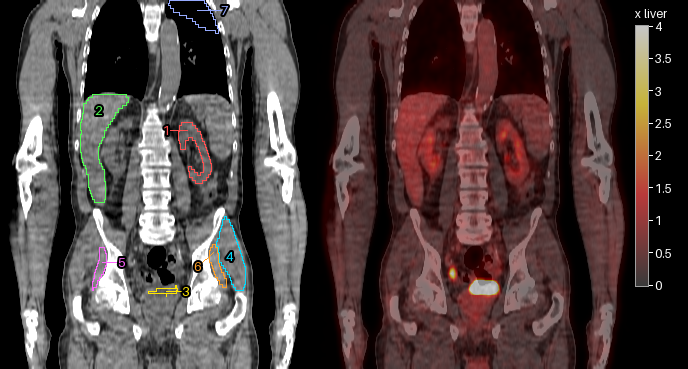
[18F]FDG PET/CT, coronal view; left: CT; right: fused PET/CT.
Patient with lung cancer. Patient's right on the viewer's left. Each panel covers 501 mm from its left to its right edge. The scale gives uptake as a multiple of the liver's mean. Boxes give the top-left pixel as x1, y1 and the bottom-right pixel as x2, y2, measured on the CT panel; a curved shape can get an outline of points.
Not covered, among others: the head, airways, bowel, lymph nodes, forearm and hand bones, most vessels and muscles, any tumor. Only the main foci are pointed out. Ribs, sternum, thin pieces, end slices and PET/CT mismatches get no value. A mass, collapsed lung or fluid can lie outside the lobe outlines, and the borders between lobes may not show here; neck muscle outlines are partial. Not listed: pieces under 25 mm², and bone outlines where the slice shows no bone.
The plane lies in the back part of the trunk.
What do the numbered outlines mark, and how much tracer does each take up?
1: left kidney, about 1.1 x liver
2: liver, here 1.0 times the whole liver's mean
3: bladder, peak above the display maximum of 4 x liver
4: left gluteus medius, about 0.3 x liver
5: right gluteus minimus
6: left gluteus minimus, about 0.3 x liver
7: upper lobe of the left lung, about 0.2 x liver
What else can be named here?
Right kidney: x1=102 y1=119 x2=131 y2=174; about 1.3 x liver
Lower lobe of the left lung: x1=166 y1=6 x2=229 y2=99; about 0.3 x liver
Lower lobe of the right lung: x1=85 y1=13 x2=147 y2=99; about 0.3 x liver
Upper lobe of the right lung: x1=91 y1=0 x2=139 y2=46; about 0.2 x liver
Spleen: x1=186 y1=94 x2=231 y2=158; about 0.7 x liver
Aorta: x1=159 y1=19 x2=180 y2=112; about 0.7 x liver
Right gluteus medius: x1=70 y1=219 x2=97 y2=287; about 0.4 x liver
Left psoas muscle: x1=171 y1=147 x2=188 y2=212; about 0.2 x liver
Left iliopsoas muscle: x1=189 y1=216 x2=211 y2=249; about 0.3 x liver
Right iliopsoas muscle: outline 133,147 136,150 138,159 137,171 139,175 139,202 136,210 136,215 134,216 130,227 126,231 123,249 118,249 118,247 115,246 114,243 110,243 108,235 106,234 104,222 105,219 107,219 109,224 112,225 113,228 117,228 118,231 127,230 122,218 122,206 124,188 129,168 129,159; about 0.3 x liver
Left iliac bone and acetabulum: outline 220,206 224,210 224,215 207,247 210,274 215,278 217,284 211,290 206,290 202,294 204,303 202,309 192,309 191,312 187,312 189,288 193,277 192,256 197,247 200,247 211,234 214,227 214,216; about 0.4 x liver
Left ischiopubic ramus: x1=174 y1=325 x2=182 y2=337
Right iliac bone and acetabulum: outline 93,210 99,210 101,213 105,237 110,244 113,244 119,250 122,256 122,274 128,297 128,312 117,312 116,309 113,309 118,297 111,290 105,290 99,284 107,268 108,250 99,234; about 0.5 x liver
Right ischiopubic ramus and ischium: x1=133 y1=325 x2=140 y2=340
Sacrum: x1=140 y1=231 x2=173 y2=243; about 0.7 x liver
Left femur: x1=216 y1=291 x2=245 y2=337 and x1=200 y1=285 x2=220 y2=305; about 0.2 x liver
Right femur: x1=96 y1=288 x2=116 y2=309 and x1=72 y1=297 x2=82 y2=321 and x1=86 y1=322 x2=98 y2=337; about 0.3 x liver
Left humerus: x1=265 y1=91 x2=294 y2=168; about 0.1 x liver
Right humerus: x1=15 y1=116 x2=46 y2=174; about 0.2 x liver
Left scapula: x1=227 y1=0 x2=238 y2=8
Right scapula: x1=72 y1=0 x2=87 y2=18
Vertebrae (parts of 9 levels): x1=144 y1=6 x2=160 y2=21 and x1=145 y1=22 x2=158 y2=37 and x1=148 y1=38 x2=155 y2=40 and x1=144 y1=109 x2=160 y2=124 and x1=139 y1=128 x2=167 y2=146 and x1=141 y1=150 x2=169 y2=165 and x1=142 y1=169 x2=169 y2=187 and x1=143 y1=191 x2=169 y2=209 and x1=139 y1=213 x2=174 y2=227; about 0.6 x liver
Right ribs: x1=141 y1=3 x2=144 y2=12 and x1=92 y1=6 x2=98 y2=21 and x1=86 y1=28 x2=90 y2=40 and x1=83 y1=47 x2=88 y2=55 and x1=82 y1=63 x2=86 y2=74 and x1=80 y1=81 x2=83 y2=96 and x1=77 y1=109 x2=79 y2=121 and x1=75 y1=141 x2=77 y2=149
Left ribs: x1=206 y1=0 x2=215 y2=12 and x1=161 y1=3 x2=164 y2=12 and x1=218 y1=22 x2=224 y2=33 and x1=225 y1=47 x2=229 y2=55 and x1=227 y1=66 x2=231 y2=74 and x1=229 y1=84 x2=232 y2=102 and x1=232 y1=113 x2=235 y2=124 and x1=233 y1=141 x2=236 y2=149
There is increased uptake outside the named organs at x1=132 y1=269 x2=138 y2=277 (peak above the display maximum of 4 x liver).